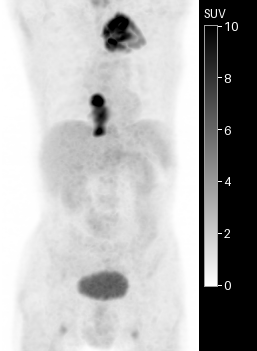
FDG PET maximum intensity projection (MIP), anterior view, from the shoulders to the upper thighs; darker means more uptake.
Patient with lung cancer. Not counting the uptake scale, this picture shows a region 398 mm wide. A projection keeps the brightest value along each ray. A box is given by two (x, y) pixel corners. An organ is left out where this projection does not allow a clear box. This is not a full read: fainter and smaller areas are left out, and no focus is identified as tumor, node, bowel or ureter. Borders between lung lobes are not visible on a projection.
[{"structure": "liver", "location": "(43, 119)-(140, 195)", "uptake": "around SUV 2.4 as projected"}, {"structure": "spleen", "location": "(133, 119)-(174, 174)", "uptake": "around SUV 1.9 as projected"}, {"structure": "left kidney", "location": "(124, 132)-(158, 194)", "uptake": "SUV up to 3.0 here"}, {"structure": "right kidney", "location": "(57, 169)-(93, 210)", "uptake": "SUV up to 2.8 here"}, {"structure": "bladder", "location": "(76, 269)-(129, 303)", "uptake": "SUV up to 6.8 here"}]
An area of increased uptake lies in the chest, near the midline, covering (87, 91)-(112, 137); peak above the display maximum of SUV 10. An area of increased uptake lies in the chest, left of the midline, covering (100, 10)-(145, 53); peak above the display maximum of SUV 10. A focus of increased uptake lies in the lower neck, near the midline, at (91, 0)-(109, 8); SUV up to 4.2 here.